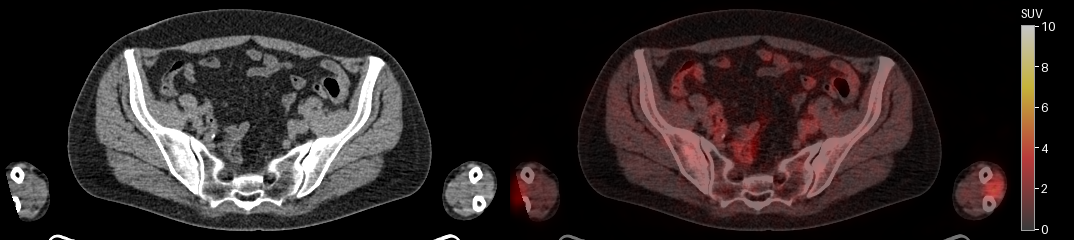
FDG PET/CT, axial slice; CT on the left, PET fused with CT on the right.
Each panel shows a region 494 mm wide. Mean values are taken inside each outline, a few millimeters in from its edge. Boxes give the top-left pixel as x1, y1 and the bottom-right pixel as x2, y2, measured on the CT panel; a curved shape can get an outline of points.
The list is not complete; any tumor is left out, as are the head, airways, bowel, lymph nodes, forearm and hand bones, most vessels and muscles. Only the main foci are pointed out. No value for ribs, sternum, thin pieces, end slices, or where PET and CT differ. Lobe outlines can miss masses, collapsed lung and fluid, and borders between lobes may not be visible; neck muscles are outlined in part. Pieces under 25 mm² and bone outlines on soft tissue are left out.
Pelvis.
The right iliac artery is at x1=198 y1=108 x2=203 y2=113. Left iliac vein: x1=294 y1=120 x2=308 y2=133. Right iliac vein at x1=192 y1=116 x2=202 y2=128. Left deep back muscles: x1=261 y1=205 x2=273 y2=212. Right deep back muscles at x1=220 y1=202 x2=239 y2=210. Left gluteus maximus, outline 375,157 382,160 382,167 370,181 338,193 311,209 297,210 298,205 310,199 335,173, SUVmean about 0.7. The right gluteus maximus is at outline 109,151 150,166 187,188 205,206 205,212 197,212 190,205 118,178 107,164, SUVmean about 0.7. Left gluteus medius, outline 389,82 396,85 400,97 400,125 396,139 387,147 332,168 343,148 367,133 377,121, SUVmean about 0.8. The right gluteus medius is at outline 107,73 114,76 114,95 123,121 159,151 162,156 160,164 101,141 97,132 97,97 101,79, SUVmean about 0.9. Left gluteus minimus: outline 380,74 384,74 385,81 376,116 362,132 358,132 371,112 372,91. Right gluteus minimus outline 121,63 125,66 128,101 148,135 141,133 126,118 121,108 117,82 118,66: SUVmean about 0.9. The left iliopsoas is at outline 363,73 365,78 353,119 333,135 315,133 301,115 301,105 316,97 326,111 344,108 351,101, SUVmean about 0.9. Right iliopsoas, x1=143 y1=80 x2=197 y2=127, SUVmean about 1.0. Left ilium outline 371,57 377,57 384,64 371,89 367,119 342,143 319,184 305,195 297,196 303,185 300,182 301,163 311,150 308,146 320,137 334,136 354,119: SUVmean about 1.4. Right ilium, outline 126,49 133,49 146,110 161,125 177,129 188,137 188,145 197,163 196,192 171,172 154,136 135,115 124,56, SUVmean about 1.5. The sacrum is at x1=191 y1=140 x2=308 y2=209, SUVmean about 1.2.